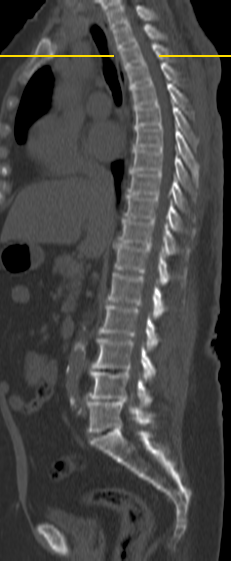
Sagittal CT along the spine; the yellow line, broken over the vertebra, marks the level of the next picture.
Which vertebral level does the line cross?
The line runs through the body of T3.
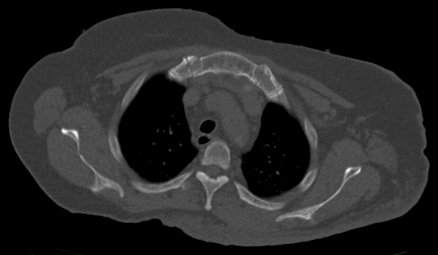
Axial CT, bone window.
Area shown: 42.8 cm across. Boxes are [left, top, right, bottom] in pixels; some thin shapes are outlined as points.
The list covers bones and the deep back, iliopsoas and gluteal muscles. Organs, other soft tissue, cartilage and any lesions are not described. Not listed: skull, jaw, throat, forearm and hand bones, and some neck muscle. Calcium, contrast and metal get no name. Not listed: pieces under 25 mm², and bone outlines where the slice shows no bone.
The T3 vertebra is at [203, 141, 229, 167] and outline 198,171 212,179 221,176 228,178 228,181 212,193 209,199 209,209 206,207 206,188 203,182 196,177. Left rib 1 at [264, 74, 288, 106]. Left rib 2 at [304, 121, 315, 147]. The left rib 3 is at [299, 168, 315, 190]. Left rib 4 at outline 233,180 256,198 283,204 282,206 266,209 249,203 240,197. The right rib 2 is at [121, 76, 145, 109]. Right rib 3: [109, 133, 121, 161]. Right rib 4: outline 196,169 181,185 158,192 146,192 138,189 133,183 165,184. Sternum: [196, 51, 257, 80]. Left scapula at outline 349,166 358,166 360,171 311,219 289,217 277,220 280,214 326,200 338,189 344,171. Right scapula at outline 62,128 78,132 80,153 100,174 120,184 123,191 121,195 113,188 91,188 94,174 81,159 75,141 63,134. Left paraspinal muscles: [213, 188, 240, 212]. Right paraspinal muscles: [176, 184, 205, 206].